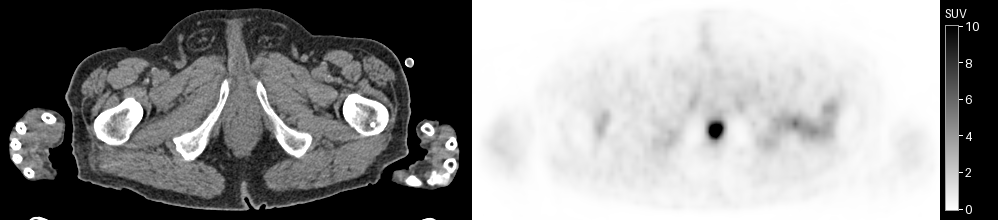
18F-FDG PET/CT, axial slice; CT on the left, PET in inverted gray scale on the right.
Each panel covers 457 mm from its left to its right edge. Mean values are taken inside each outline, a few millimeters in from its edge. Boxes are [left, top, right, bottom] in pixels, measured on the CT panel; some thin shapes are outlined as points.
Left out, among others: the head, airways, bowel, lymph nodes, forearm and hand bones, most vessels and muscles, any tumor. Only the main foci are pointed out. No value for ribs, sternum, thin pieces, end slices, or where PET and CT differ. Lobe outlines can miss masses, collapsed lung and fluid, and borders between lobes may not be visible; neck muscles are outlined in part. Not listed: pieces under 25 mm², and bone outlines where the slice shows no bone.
The slice passes through the pelvis.
Anatomy and uptake:
Left gluteus maximus: [268, 140, 382, 190]; mean SUV 0.9
Right gluteus maximus: [94, 148, 222, 195]; mean SUV 0.9
Right iliopsoas muscle: [129, 88, 143, 99]
Left ischiopubic ramus and ischium: outline 258,82 265,90 268,104 283,124 310,136 310,144 302,155 292,155 281,146 255,90; mean SUV 2.1
Right ischiopubic ramus and ischium: outline 224,80 228,85 227,98 207,142 193,159 186,159 177,149 174,139 203,124 217,106; mean SUV 2.2
Left femur: [343, 94, 388, 135]; mean SUV 1.7
Right femur: [94, 98, 142, 144]; mean SUV 1.2
There is increased uptake outside the named organs at [318, 118, 329, 128] and [335, 127, 345, 134] (highest among them: SUV up to 6.0 here). Uptake is also increased at [234, 119, 252, 141] (peak above the display maximum of SUV 10).